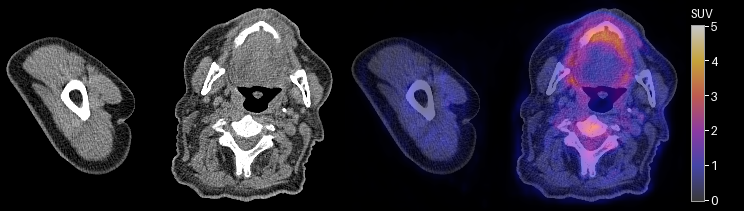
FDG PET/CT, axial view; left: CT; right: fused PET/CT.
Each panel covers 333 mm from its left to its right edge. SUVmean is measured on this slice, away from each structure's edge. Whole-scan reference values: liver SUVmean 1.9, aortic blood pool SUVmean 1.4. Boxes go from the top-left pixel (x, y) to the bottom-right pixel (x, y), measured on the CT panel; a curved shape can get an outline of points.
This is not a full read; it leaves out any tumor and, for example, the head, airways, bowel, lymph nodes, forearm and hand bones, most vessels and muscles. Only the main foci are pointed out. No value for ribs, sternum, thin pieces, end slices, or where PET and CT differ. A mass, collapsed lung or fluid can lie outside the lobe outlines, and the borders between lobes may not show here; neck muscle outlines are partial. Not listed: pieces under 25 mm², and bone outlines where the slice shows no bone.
Level of the upper cervical spine.
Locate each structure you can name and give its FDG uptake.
Structures:
- Right humerus: (61, 79) to (89, 120); SUVmean about 0.5
- Cervical vertebra: (232, 116) to (262, 135) and outline (219, 119) (226, 122) (222, 125) (223, 131) (229, 133) (244, 152) (270, 134) (266, 125) (274, 127) (271, 146) (252, 158) (248, 177) (243, 169) (236, 174) (236, 155) (231, 147) (221, 143) (224, 133) (213, 127); SUVmean about 2.4
There is a focus of increased uptake at the level of the upper neck, over 4 cm in front of the spine (peak SUV 3.4 in this picture), at (241, 26) to (278, 53).